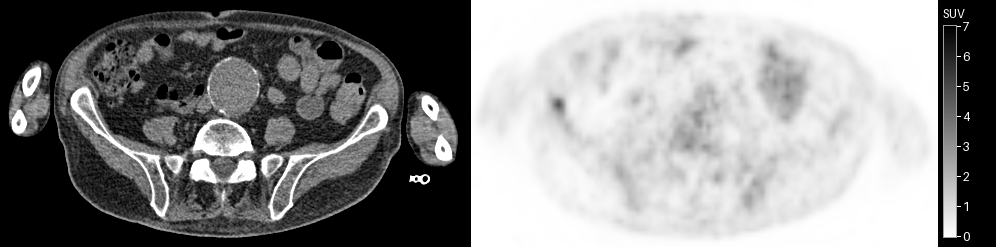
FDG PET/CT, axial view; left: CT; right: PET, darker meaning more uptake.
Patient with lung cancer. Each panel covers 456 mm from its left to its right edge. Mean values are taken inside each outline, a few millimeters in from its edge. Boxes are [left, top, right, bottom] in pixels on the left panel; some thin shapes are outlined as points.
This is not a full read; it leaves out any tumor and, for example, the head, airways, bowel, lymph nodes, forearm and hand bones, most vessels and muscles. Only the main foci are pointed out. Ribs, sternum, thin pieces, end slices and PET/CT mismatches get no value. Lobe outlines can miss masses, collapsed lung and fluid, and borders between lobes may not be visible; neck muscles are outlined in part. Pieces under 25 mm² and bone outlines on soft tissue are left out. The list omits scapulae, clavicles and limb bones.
Pelvis.
On this slice:
- Aorta: [208, 60, 258, 113]; SUVmean about 1.1
- Inferior vena cava: [198, 98, 209, 111]
- Left deep back muscles: [230, 187, 264, 220]; SUVmean about 0.7
- Right deep back muscles: [171, 181, 217, 220]; SUVmean about 0.6
- Left gluteus medius: outline 367,135 375,135 377,142 372,153 357,168 327,180 309,193 298,193 299,183 311,167 341,154; SUVmean about 0.7
- Right gluteus medius: outline 77,121 83,121 94,134 140,167 149,191 141,191 132,179 97,153 81,133; SUVmean about 0.8
- Left psoas: [264, 118, 292, 143]; SUVmean about 0.9
- Left iliacus: [294, 143, 335, 153]
- Right psoas: [145, 117, 175, 142]; SUVmean about 1.0
- Right iliacus: [116, 135, 150, 149]
- Left hip bone: outline 373,104 380,104 386,110 383,128 337,153 311,162 293,186 292,205 280,219 271,220 268,204 291,155 320,154 340,146 355,133; SUVmean about 1.6
- Right hip bone: outline 82,86 89,89 96,114 117,141 136,152 158,155 169,197 164,216 159,216 151,206 153,191 144,167 97,133 71,106 71,95; SUVmean about 1.9
- Sacrum: [261, 155, 283, 176] and [165, 155, 183, 173]; SUVmean about 1.5
- Vertebra: [194, 120, 252, 156] and [194, 164, 215, 182] and [230, 166, 252, 182]; SUVmean about 2.1